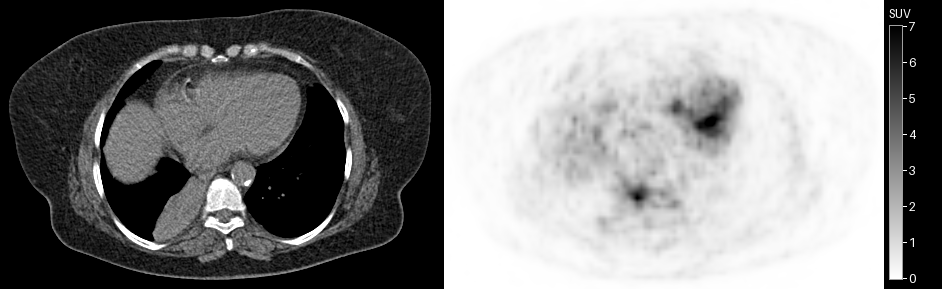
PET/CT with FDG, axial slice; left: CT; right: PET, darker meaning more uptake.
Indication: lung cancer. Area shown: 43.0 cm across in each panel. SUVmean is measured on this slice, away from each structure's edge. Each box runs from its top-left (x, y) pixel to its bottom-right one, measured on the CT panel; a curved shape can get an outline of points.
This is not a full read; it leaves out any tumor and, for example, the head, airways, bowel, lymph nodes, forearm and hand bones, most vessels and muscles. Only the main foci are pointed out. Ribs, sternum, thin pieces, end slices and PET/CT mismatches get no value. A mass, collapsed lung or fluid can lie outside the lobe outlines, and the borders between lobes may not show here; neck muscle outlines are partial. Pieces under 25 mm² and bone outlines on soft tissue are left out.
Level of the lung bases and upper abdomen.
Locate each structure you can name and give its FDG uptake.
[{"structure": "liver", "location": "(105, 103) to (162, 180)", "uptake": "SUVmean 1.9"}, {"structure": "left lower lobe", "location": "(245, 110) to (344, 236)", "uptake": "SUVmean 0.5"}, {"structure": "right lower lobe", "location": "(102, 160) to (185, 239) and (102, 109) to (118, 142)", "uptake": "SUVmean 0.6"}, {"structure": "right middle lobe", "location": "outline (153, 61) (159, 61) (158, 66) (122, 98) (119, 108) (111, 109) (126, 81) and (157, 158) to (172, 171)"}, {"structure": "left upper lobe", "location": "(303, 84) to (338, 120)"}, {"structure": "myocardium", "location": "outline (274, 73) (289, 76) (298, 84) (302, 96) (301, 112) (295, 128) (278, 148) (254, 154) (248, 147) (273, 140) (290, 119) (296, 96) (287, 83) (270, 83) (239, 108) (220, 115) (215, 122) (214, 115) (240, 90)", "uptake": "SUVmean 2.7"}, {"structure": "left atrium", "location": "(190, 127) to (245, 168)", "uptake": "SUVmean 1.4"}, {"structure": "right atrium", "location": "(156, 90) to (209, 152)", "uptake": "SUVmean 1.6"}, {"structure": "left ventricle", "location": "(216, 83) to (295, 146)", "uptake": "SUVmean 4.0"}, {"structure": "right ventricle", "location": "(188, 70) to (272, 117)", "uptake": "SUVmean 1.3"}, {"structure": "aorta", "location": "(231, 161) to (255, 185)", "uptake": "SUVmean 1.4"}, {"structure": "left deep back muscles", "location": "(233, 230) to (267, 251)", "uptake": "SUVmean 0.7"}, {"structure": "right deep back muscles", "location": "(180, 230) to (222, 254)", "uptake": "SUVmean 0.7"}, {"structure": "vertebrae (parts of two levels)", "location": "(207, 180) to (242, 211) and (204, 220) to (243, 233) and (226, 238) to (231, 248)", "uptake": "SUVmean 2.1"}, {"structure": "right ribs", "location": "(96, 113) to (102, 146) and (94, 163) to (102, 197) and (116, 221) to (165, 249)"}, {"structure": "left ribs", "location": "(296, 56) to (309, 66) and (337, 100) to (347, 123) and (345, 150) to (350, 179) and (282, 215) to (332, 243)"}]
Focal uptake in the lower chest or upper abdomen, right of the midline, at (184, 186) to (203, 203): peak above SUV 7, the top of the scale.